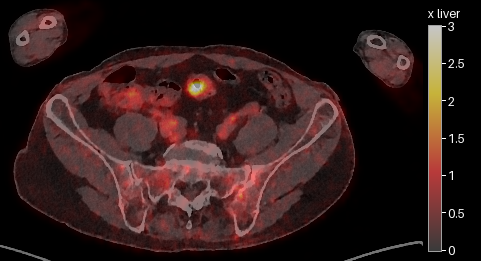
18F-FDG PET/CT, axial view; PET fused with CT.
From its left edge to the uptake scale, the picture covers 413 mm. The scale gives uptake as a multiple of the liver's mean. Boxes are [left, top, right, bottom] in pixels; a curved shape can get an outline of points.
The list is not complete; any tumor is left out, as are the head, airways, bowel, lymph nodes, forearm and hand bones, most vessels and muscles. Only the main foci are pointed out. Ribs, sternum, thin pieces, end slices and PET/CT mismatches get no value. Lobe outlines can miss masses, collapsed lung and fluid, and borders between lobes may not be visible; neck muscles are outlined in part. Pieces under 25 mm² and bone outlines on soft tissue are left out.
Pelvic level.
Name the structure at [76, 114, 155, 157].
Right iliopsoas, mean uptake 0.2 times the liver's.
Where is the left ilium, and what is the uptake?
Outline 321,97 328,97 337,107 334,121 316,141 290,156 274,171 263,188 253,227 245,235 237,235 230,208 240,189 249,181 252,166 279,159 303,136; mean uptake 0.5 times the liver's.
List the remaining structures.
Left iliac artery: [233, 101, 258, 117]
Right iliac artery: [153, 111, 185, 127]
Right iliac vein: [160, 121, 175, 137]
Right ilium: outline 55,93 67,97 74,119 95,145 115,159 130,160 131,178 137,183 147,208 140,233 132,231 123,221 114,177 105,162 49,118 46,102; mean uptake 0.4 times the liver's
Left iliac vein: [216, 121, 233, 137]
Right deep back muscles: [148, 209, 184, 237]; mean uptake 0.3 times the liver's
Left iliopsoas: [236, 111, 310, 162]; mean uptake 0.2 times the liver's
Vertebra: [191, 142, 220, 153]
Left gluteus maximus: [259, 192, 299, 227]; mean uptake 0.3 times the liver's
Right gluteus medius: outline 46,124 55,126 107,172 115,185 115,196 103,193 66,167 49,142; mean uptake 0.3 times the liver's
Right gluteus maximus: [77, 186, 118, 224]; mean uptake 0.2 times the liver's
Left deep back muscles: [196, 209, 229, 239]; mean uptake 0.2 times the liver's
Left gluteus medius: outline 333,129 336,132 335,147 321,167 282,196 265,200 266,189 276,175 291,161 315,148; mean uptake 0.2 times the liver's
Sacrum: [131, 157, 249, 216] and [186, 219, 191, 228]; mean uptake 0.5 times the liver's
There is increased uptake at [190, 82, 203, 93] (peak above 3 times the liver's mean, the top of the scale).